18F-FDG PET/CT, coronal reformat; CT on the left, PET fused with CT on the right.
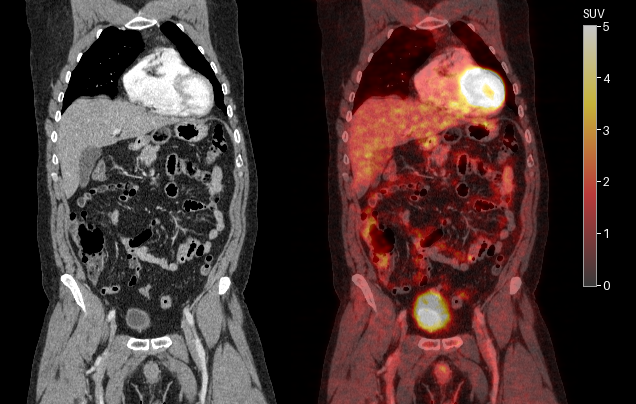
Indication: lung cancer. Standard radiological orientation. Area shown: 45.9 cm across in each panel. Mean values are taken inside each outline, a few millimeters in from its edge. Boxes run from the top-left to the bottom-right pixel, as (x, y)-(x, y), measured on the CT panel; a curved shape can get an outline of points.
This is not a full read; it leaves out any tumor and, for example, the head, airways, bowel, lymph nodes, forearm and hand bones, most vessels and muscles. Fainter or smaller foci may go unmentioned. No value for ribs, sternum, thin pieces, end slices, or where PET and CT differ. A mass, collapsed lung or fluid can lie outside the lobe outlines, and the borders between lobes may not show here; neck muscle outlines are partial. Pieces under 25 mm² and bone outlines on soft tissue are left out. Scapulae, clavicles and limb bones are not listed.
The plane lies in the front part of the trunk.
| Structure | Location | Uptake |
|---|---|---|
| gallbladder | (78, 146)-(101, 187) | SUVmean about 2.0, similar to the liver |
| liver | outline (80, 96) (86, 96) (87, 98) (106, 96) (111, 100) (119, 99) (136, 105) (148, 113) (175, 117) (180, 120) (153, 128) (143, 135) (120, 139) (101, 147) (94, 147) (93, 145) (84, 147) (77, 159) (77, 188) (69, 197) (66, 197) (62, 190) (62, 172) (60, 171) (60, 161) (57, 157) (57, 129) (59, 128) (62, 113) (74, 99) | SUVmean about 2.0 |
| right middle lobe | (62, 64)-(124, 108) | SUVmean about 0.6, well below the liver |
| left upper lobe | outline (167, 21) (173, 23) (190, 39) (209, 64) (220, 85) (225, 112) (217, 105) (211, 81) (186, 62) (176, 45) (160, 28) | SUVmean about 0.6, well below the liver |
| right upper lobe | (78, 27)-(142, 65) | SUVmean about 0.6, well below the liver |
| pancreas | (139, 144)-(158, 164) | - |
| stomach | (174, 119)-(206, 142) and (135, 127)-(169, 145) | SUVmean about 1.1, below the liver |
| myocardium | (172, 71)-(213, 114) | over SUV 5, where the scale ends |
| right atrium | (123, 61)-(147, 103) | SUVmean about 1.9, similar to the liver |
| left ventricle | (184, 79)-(208, 110) | over SUV 5, where the scale ends |
| right ventricle | (144, 53)-(189, 114) | SUVmean about 2.3, above the liver |
| left iliac or femoral artery | outline (184, 309) (189, 311) (192, 316) (194, 331) (197, 339) (202, 345) (202, 351) (198, 351) (193, 328) (186, 319) | - |
| right iliac or femoral artery | (107, 310)-(114, 319) | - |
| left iliac or femoral vein | (181, 319)-(194, 346) | SUVmean about 1.1, below the liver |
| right iliac or femoral vein | (109, 319)-(116, 340) | - |
| portal and splenic vein | (112, 129)-(120, 134) | - |
| pulmonary artery | (163, 49)-(172, 53) | - |
| right gluteus minimus | (66, 290)-(75, 315) | - |
| left iliopsoas | (197, 283)-(221, 344) | SUVmean about 0.8 |
| right iliopsoas | (78, 288)-(105, 357) | SUVmean about 0.9 |
| left hip bone | (151, 336)-(171, 349) and (219, 276)-(229, 294) | SUVmean about 1.4 |
| right hip bone | outline (65, 273) (70, 275) (75, 281) (84, 310) (74, 299) (71, 290) (60, 279) and (126, 338)-(148, 350) | SUVmean about 1.3 |
| sternum | (126, 16)-(153, 28) | - |
| right ribs | (96, 29)-(101, 37) and (76, 53)-(81, 60) and (66, 71)-(70, 82) and (57, 92)-(63, 100) and (55, 111)-(59, 120) and (51, 131)-(56, 141) and (52, 154)-(56, 162) | - |
| left ribs | (177, 23)-(183, 30) and (198, 46)-(203, 53) and (210, 62)-(216, 72) and (221, 83)-(226, 93) and (227, 105)-(232, 115) and (234, 129)-(239, 142) and (236, 155)-(242, 165) | - |
Further areas of uptake in the abdomen or pelvis: (125, 293)-(155, 325); peak over SUV 5, where the scale ends.